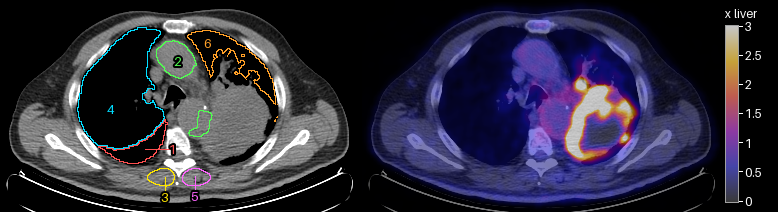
FDG PET/CT, transverse slice; CT on the left, PET fused with CT on the right.
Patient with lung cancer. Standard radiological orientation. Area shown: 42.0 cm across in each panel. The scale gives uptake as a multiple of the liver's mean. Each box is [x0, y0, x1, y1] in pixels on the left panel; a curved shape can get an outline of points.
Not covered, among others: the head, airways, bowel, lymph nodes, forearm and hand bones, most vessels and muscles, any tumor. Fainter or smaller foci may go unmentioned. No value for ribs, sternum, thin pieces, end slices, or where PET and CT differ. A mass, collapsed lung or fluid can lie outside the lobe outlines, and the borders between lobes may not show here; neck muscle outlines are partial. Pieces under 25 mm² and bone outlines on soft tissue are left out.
Thoracic level.
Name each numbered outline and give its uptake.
1: right lower lobe
2: aorta, mean uptake 0.7 times the liver's
3: right deep back muscles, mean uptake 0.4 times the liver's
4: right upper lobe, mean uptake 0.2 times the liver's
5: left deep back muscles, mean uptake 0.6 times the liver's
6: left upper lobe, mean uptake 0.3 times the liver's
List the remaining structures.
Left scapula: outline 302,130 306,130 309,134 304,143 289,147 273,161 258,169 265,162 276,156
Right scapula: outline 48,134 56,136 75,153 99,167 83,161 64,149 54,148 46,139
Sternum: [163, 20, 190, 33]
Vertebra: [166, 128, 190, 154] and [164, 159, 195, 175]; mean uptake 0.8 times the liver's
Right ribs: [87, 45, 107, 66] and [69, 84, 78, 105] and outline 77,131 82,132 96,148 99,158 93,155 84,146
Left ribs: [245, 41, 267, 61] and [274, 79, 284, 108] and outline 271,138 275,139 269,150 261,158 250,164 252,157
Increased uptake in the chest, left of the midline covers [202, 75, 274, 161] (peak above 3 times the liver's mean, the top of the scale).